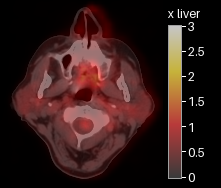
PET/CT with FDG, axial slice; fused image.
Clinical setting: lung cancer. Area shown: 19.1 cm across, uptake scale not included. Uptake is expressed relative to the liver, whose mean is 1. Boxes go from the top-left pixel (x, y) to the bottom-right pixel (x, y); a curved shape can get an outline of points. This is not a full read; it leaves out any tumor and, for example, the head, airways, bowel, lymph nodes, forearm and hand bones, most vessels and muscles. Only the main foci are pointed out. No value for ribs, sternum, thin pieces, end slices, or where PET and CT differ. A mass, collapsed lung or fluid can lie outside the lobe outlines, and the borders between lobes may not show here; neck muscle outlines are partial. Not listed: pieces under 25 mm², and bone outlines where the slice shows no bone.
Level of the upper cervical spine.
[{"structure": "cervical vertebrae (parts of two levels)", "location": "outline (77, 106) (88, 106) (107, 117) (107, 121) (97, 131) (80, 141) (79, 147) (76, 133) (90, 133) (94, 123) (83, 116) (72, 119) (72, 109) and (64, 108) to (71, 120)"}]